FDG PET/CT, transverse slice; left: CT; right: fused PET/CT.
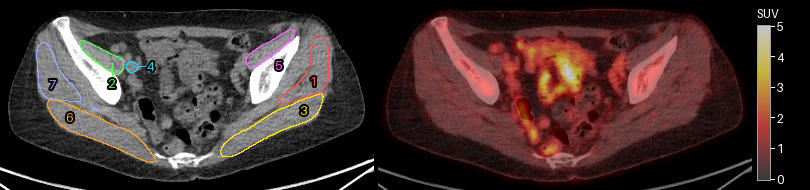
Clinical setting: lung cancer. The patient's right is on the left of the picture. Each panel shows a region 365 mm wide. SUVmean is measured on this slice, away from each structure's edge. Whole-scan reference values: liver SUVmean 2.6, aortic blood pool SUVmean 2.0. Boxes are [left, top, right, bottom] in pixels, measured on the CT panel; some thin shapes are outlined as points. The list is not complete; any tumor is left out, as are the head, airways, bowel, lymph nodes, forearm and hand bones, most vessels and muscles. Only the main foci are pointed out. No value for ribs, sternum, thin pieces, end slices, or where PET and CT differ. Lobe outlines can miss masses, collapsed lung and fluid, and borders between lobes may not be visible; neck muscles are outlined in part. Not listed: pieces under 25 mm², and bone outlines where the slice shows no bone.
Pelvic level.
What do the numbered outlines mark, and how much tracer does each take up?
1: left gluteus medius, SUVmean 0.7
2: right iliopsoas, SUVmean 0.7
3: left gluteus maximus, SUVmean 0.7
4: right external iliac vein
5: left iliopsoas, SUVmean 0.7
6: right gluteus maximus, SUVmean 0.7
7: right gluteus medius, SUVmean 0.8
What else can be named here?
Left external iliac artery: [241, 53, 247, 59]
Right external iliac artery: [125, 53, 131, 60]
Left external iliac vein: [234, 59, 245, 72]
Left gluteus minimus: outline 308,37 312,38 312,42 303,69 291,86 274,98 300,44; SUVmean 0.7
Right gluteus minimus: outline 54,33 91,85 95,97 79,87 59,64 51,41; SUVmean 0.7
Left ilium: [250, 37, 298, 103]; SUVmean 1.5
Right ilium: outline 62,17 68,20 69,32 80,49 117,79 120,91 115,103 104,100 75,63 52,23; SUVmean 1.5
Sacrum: [168, 153, 212, 167]
Further areas of uptake in the abdomen or pelvis: [184, 62, 197, 81] and [164, 75, 169, 82]; brightest of these: peak above SUV 5, the top of the scale.